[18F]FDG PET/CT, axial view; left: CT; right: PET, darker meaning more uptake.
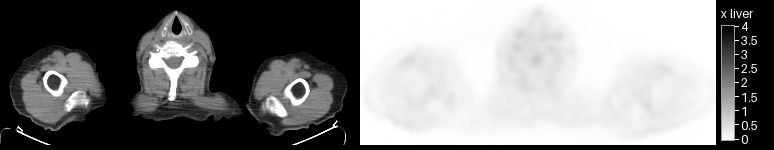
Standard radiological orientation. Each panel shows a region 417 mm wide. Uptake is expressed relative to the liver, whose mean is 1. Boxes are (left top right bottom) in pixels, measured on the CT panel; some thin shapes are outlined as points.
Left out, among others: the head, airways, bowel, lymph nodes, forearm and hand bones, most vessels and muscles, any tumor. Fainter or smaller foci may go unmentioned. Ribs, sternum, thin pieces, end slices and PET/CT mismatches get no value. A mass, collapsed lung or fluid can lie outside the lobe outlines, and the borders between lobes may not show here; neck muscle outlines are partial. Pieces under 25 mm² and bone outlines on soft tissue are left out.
Level of the lower cervical spine.
| Structure | Location | Uptake |
|---|---|---|
| left deep back muscles (part) | (180 78 195 94) | - |
| right deep back muscles (part) | (151 79 164 94) | - |
| left humerus | (285 78 308 104) | mean uptake 0.2 times the liver's |
| right humerus | (43 70 66 95) | mean uptake 0.2 times the liver's |
| left scapula | (269 98 285 116) | - |
| right scapula | (66 92 80 109) | - |
| cervical vertebrae (parts of two levels) | (149 43 197 79) and (189 57 197 61) and (169 79 175 99) | - |